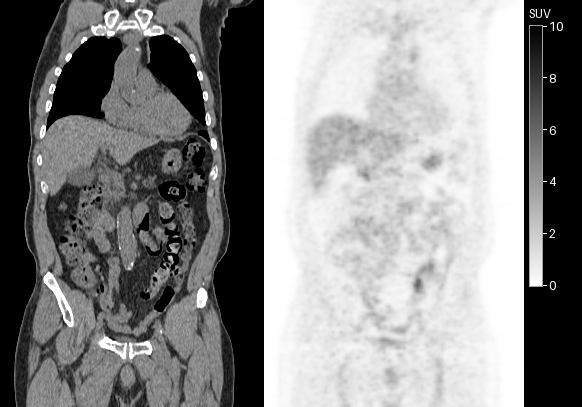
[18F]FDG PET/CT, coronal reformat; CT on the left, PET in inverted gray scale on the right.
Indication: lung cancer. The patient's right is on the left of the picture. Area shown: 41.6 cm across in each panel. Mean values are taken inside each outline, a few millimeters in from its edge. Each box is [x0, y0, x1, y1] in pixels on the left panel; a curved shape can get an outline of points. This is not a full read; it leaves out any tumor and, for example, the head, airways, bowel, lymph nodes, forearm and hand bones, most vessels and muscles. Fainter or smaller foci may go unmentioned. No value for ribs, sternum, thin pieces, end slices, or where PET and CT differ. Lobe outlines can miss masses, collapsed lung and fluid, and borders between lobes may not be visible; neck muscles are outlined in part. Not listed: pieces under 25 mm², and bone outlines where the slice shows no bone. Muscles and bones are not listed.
The plane lies in the middle of the trunk.
Structures:
Urinary bladder: [115, 336, 133, 342]
Gallbladder: [67, 167, 93, 185]; SUVmean 0.6
Liver: [42, 116, 156, 194]; SUVmean 2.8
Left lower lobe: [199, 131, 208, 140]
Right lower lobe: [47, 118, 53, 127]
Right middle lobe: [49, 84, 108, 119]; SUVmean 0.5
Left upper lobe: [150, 36, 203, 123]; SUVmean 0.6
Right upper lobe: [57, 38, 120, 85]; SUVmean 0.5
Pancreas: [106, 174, 123, 198] and [143, 176, 155, 188]; SUVmean 1.5
Stomach: [162, 148, 181, 173]; SUVmean 2.8; in or next to it: peak SUV 4.4 in this picture
Myocardium: [139, 92, 189, 136]; SUVmean 1.4
Right atrium: [101, 83, 128, 127]; SUVmean 1.9
Left ventricle: [151, 98, 184, 130]; SUVmean 1.7
Right ventricle: [123, 105, 155, 134]; SUVmean 1.9
Aorta: [114, 45, 139, 102] and [117, 206, 136, 265]; SUVmean 2.0
Left external iliac or femoral artery: [154, 321, 163, 333]
Right iliac artery: [98, 311, 103, 318]
Left external iliac or femoral vein: outline 155,328 163,336 164,344 168,351 167,355 164,355 162,345 154,335
Right iliac or femoral vein: [96, 319, 102, 329]
Portal and splenic vein: [110, 171, 122, 181] and [101, 146, 106, 153] and [142, 180, 144, 183]
Main pulmonary artery: [137, 69, 156, 95]; SUVmean 2.0
There is increased uptake outside the named organs at [150, 278, 156, 290] (peak SUV 6.1 in this picture).